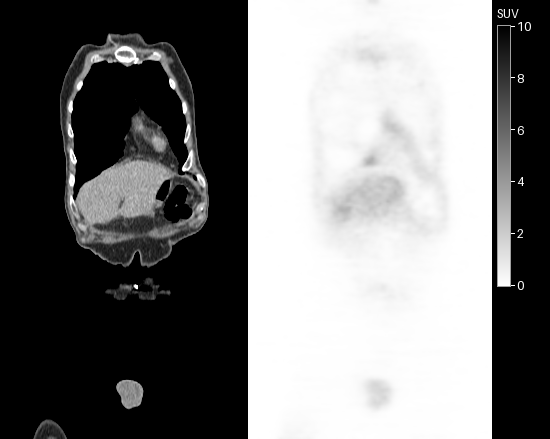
PET/CT with FDG, coronal slice; CT on the left, PET in inverted gray scale on the right.
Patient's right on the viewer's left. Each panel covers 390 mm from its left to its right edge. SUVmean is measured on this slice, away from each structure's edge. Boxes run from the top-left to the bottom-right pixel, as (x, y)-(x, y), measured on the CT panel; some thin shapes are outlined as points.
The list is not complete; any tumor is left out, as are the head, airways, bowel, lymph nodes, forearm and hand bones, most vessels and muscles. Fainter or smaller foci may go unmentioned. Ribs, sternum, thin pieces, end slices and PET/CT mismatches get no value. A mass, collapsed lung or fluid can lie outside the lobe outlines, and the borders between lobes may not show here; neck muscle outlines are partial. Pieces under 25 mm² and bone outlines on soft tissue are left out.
The plane lies in the front part of the trunk.
[{"structure": "liver", "location": "(77, 159)-(168, 224)", "uptake": "mean SUV 1.7"}, {"structure": "lower lobe of the right lung", "location": "(74, 178)-(83, 194)"}, {"structure": "middle lobe of the right lung", "location": "(72, 113)-(132, 179)", "uptake": "mean SUV 0.3"}, {"structure": "upper lobe of the left lung", "location": "(129, 62)-(186, 164)", "uptake": "mean SUV 0.3"}, {"structure": "upper lobe of the right lung", "location": "(72, 62)-(137, 121)", "uptake": "mean SUV 0.2"}, {"structure": "stomach with its contents", "location": "(155, 178)-(170, 205)", "uptake": "mean SUV 0.5"}, {"structure": "heart muscle", "location": "(157, 137)-(166, 147)"}, {"structure": "right ventricle", "location": "(135, 118)-(158, 149)"}, {"structure": "sternum", "location": "(115, 45)-(136, 63)"}, {"structure": "right ribs", "location": "(77, 83)-(81, 89) and (70, 101)-(71, 112) and (68, 128)-(72, 138) and (70, 150)-(76, 162) and (70, 174)-(74, 185) and (70, 197)-(75, 209)"}, {"structure": "left ribs", "location": "(154, 53)-(159, 59) and (169, 79)-(173, 89) and (182, 103)-(185, 113) and (184, 128)-(189, 142) and (185, 152)-(191, 168) and (197, 174)-(203, 185)"}]